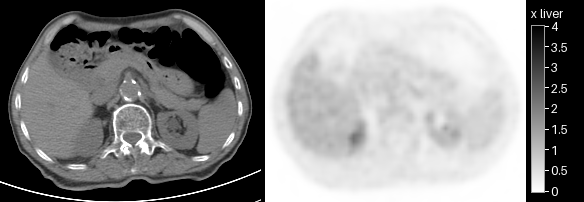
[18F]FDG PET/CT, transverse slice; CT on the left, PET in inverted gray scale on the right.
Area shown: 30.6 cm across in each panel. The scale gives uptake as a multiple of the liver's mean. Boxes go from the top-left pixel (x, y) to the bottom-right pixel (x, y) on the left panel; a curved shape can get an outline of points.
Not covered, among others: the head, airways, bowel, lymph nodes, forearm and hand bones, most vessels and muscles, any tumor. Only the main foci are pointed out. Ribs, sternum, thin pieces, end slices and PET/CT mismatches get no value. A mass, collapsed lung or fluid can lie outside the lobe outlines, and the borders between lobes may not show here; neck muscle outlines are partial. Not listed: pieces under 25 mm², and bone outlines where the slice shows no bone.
The slice passes through the abdomen.
Left adrenal gland: (149, 93) to (155, 98). Gallbladder: (52, 60) to (79, 78). The left kidney is at (157, 111) to (196, 148), mean uptake 1.1 times the liver's. Right kidney (79, 121) to (101, 153): mean uptake 1.8 times the liver's. Liver, (22, 49) to (93, 157), mean uptake on this slice 1.0 times the whole liver's mean. The pancreas is at outline (124, 56) (146, 63) (158, 83) (180, 101) (202, 99) (201, 106) (196, 110) (188, 110) (163, 105) (154, 97) (149, 81) (130, 64) (112, 79) (99, 79) (95, 75) (95, 70) (104, 61), mean uptake 0.6 times the liver's. The spleen is at (197, 89) to (235, 153), mean uptake 0.7 times the liver's. The stomach is at (165, 72) to (193, 94) and (153, 70) to (162, 75), mean uptake 0.7 times the liver's. Aorta, (118, 81) to (140, 98), mean uptake 0.8 times the liver's. Inferior vena cava (92, 85) to (114, 105): mean uptake 0.7 times the liver's. Left deep back muscles (140, 153) to (188, 173): mean uptake 0.3 times the liver's. The right deep back muscles are at (82, 158) to (129, 178), mean uptake 0.4 times the liver's. Vertebrae (parts of two levels) (102, 104) to (169, 157) and (141, 146) to (146, 152) and (123, 148) to (128, 154): mean uptake 0.7 times the liver's. Right ribs at (22, 68) to (27, 82) and (16, 95) to (19, 108) and (21, 122) to (27, 137) and (37, 149) to (50, 160) and (68, 164) to (84, 168). Left ribs: (224, 57) to (231, 67) and (235, 78) to (239, 88) and (239, 102) to (241, 114) and (224, 133) to (233, 146) and (193, 156) to (208, 160).
Increased uptake in or close to the right kidney lies at (87, 134) to (92, 142); peak uptake 2.2 times the liver's mean.